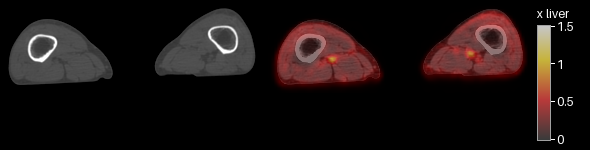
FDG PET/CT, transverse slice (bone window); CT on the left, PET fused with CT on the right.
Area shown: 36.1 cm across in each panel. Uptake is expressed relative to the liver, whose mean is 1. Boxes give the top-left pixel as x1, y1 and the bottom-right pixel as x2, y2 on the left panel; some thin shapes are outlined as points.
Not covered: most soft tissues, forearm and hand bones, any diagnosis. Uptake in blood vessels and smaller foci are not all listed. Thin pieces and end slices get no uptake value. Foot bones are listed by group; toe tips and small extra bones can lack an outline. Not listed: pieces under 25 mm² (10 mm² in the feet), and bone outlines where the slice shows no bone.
Thigh level.
Left femur x1=207 y1=25 x2=238 y2=54: mean uptake 0.1 times the liver's. The right femur is at x1=27 y1=33 x2=57 y2=62, mean uptake 0.1 times the liver's.